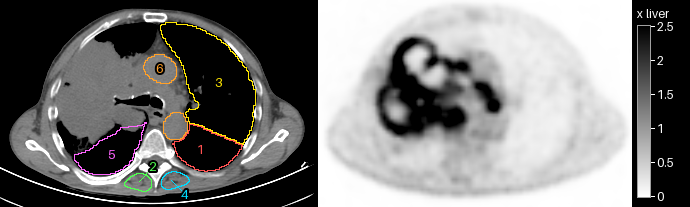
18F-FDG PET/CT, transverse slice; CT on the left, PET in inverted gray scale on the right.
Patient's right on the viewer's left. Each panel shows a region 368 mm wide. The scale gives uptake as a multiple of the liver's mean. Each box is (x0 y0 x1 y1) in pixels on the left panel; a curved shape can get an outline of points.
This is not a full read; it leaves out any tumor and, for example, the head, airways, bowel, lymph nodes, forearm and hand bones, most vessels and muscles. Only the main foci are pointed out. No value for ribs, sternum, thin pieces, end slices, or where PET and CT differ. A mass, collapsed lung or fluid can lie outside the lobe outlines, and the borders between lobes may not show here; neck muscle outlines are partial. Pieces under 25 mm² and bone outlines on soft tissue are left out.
Thoracic level.
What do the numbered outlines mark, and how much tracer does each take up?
1: lower lobe of the left lung, about 0.2 x liver
2: right paraspinal muscles, about 0.7 x liver
3: upper lobe of the left lung, about 0.2 x liver
4: left paraspinal muscles, about 0.4 x liver
5: lower lobe of the right lung, about 0.4 x liver
6: aorta, about 0.9 x liver
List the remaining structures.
Left scapula: outline 280,130 287,132 286,136 281,141 274,140 270,142 253,158 241,163 271,140
Right scapula: outline 28,140 36,142 56,163 66,166 68,170 64,170 56,165 43,151 30,149 26,145
Sternum: (143 12 166 22)
Vertebrae (parts of two levels): (139 130 169 158) and (161 163 167 167) and (141 164 149 168) and (140 165 170 185); about 0.8 x liver
Right ribs: (81 25 105 47) and (51 80 60 97) and (49 108 56 119) and (53 134 63 154) and outline 136,152 141,158 139,164 115,183 88,183 76,173 78,170 96,178 115,175 131,164
Left ribs: (228 43 243 60) and (254 81 261 94) and (254 107 260 119) and (243 135 255 154) and (169 150 180 166)
An area of increased uptake lies in the chest, right of the midline, covering (58 37 150 137); peak above the display maximum of 2.5 x liver. Focal uptake in the chest, left of the midline, next to the aorta, at (153 82 184 111): peak above the display maximum of 2.5 x liver.